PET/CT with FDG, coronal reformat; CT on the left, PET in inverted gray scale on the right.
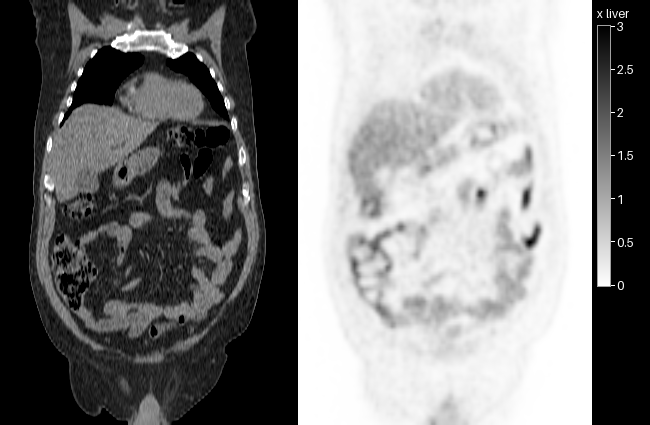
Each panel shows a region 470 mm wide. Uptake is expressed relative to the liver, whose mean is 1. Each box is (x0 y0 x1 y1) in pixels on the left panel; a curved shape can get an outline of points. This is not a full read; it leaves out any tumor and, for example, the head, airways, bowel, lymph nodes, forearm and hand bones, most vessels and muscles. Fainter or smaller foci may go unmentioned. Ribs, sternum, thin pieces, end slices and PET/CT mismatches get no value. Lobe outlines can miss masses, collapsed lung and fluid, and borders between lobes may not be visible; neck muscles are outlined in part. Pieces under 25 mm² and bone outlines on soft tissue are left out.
The plane lies in the front part of the trunk.
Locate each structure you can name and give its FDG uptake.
Gallbladder (75 169 98 193): mean uptake 0.5 times the liver's. Liver, (50 103 158 202), mean uptake on this slice 1.0 times the whole liver's mean. The right lower lobe is at (63 109 70 121). Right middle lobe (70 81 119 108): mean uptake 0.3 times the liver's. The left upper lobe is at outline 186,53 191,53 192,56 195,56 197,61 201,62 201,65 205,66 209,72 223,100 226,115 222,115 221,111 214,108 207,94 203,93 201,87 197,86 185,71 176,71 175,68 171,68 168,65 168,59 180,59, mean uptake 0.2 times the liver's. The right upper lobe is at (78 47 142 83), mean uptake 0.2 times the liver's. The stomach is at (113 147 159 186), mean uptake 0.7 times the liver's. Myocardium (162 81 203 121): mean uptake 0.5 times the liver's. Right atrium at (121 97 126 102). The left ventricle is at (170 87 196 115), mean uptake 0.7 times the liver's. The right ventricle is at (130 72 170 121), mean uptake 0.7 times the liver's. Sternum: (127 31 172 55). Right ribs: (112 41 115 46) and (91 50 96 55) and (78 69 82 74) and (72 81 75 90) and (67 97 71 105) and (59 112 63 124) and (47 137 50 152) and (45 175 47 183). Left ribs at (197 53 201 61) and (210 69 214 77) and (218 81 222 90) and (225 97 229 108) and (232 119 236 130) and (239 147 245 161).
There is increased uptake outside the named organs at (227 228 240 246), (226 191 229 205) and (181 191 184 196) (highest among them: peak over 3 x liver, where the scale ends).